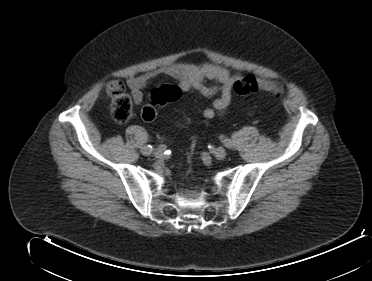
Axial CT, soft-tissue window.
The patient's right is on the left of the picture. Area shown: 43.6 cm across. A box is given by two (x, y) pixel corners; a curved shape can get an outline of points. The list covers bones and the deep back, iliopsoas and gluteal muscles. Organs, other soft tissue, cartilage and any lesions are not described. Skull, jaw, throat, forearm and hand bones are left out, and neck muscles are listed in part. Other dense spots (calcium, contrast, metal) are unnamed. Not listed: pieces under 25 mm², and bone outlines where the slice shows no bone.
Pelvis.
Anatomy:
Left iliac bone: outline (301, 108) (314, 114) (317, 121) (304, 127) (300, 145) (291, 155) (262, 173) (245, 206) (232, 218) (231, 195) (241, 168) (247, 164) (265, 163) (283, 155) (294, 139) (301, 119)
Right iliac bone: outline (74, 106) (79, 107) (78, 117) (92, 146) (112, 161) (137, 169) (148, 197) (144, 212) (141, 213) (131, 201) (119, 173) (82, 146) (75, 127) (69, 121) (59, 119) (61, 113)
Sacrum: (138, 168)-(240, 230)
Left paraspinal muscles: (205, 228)-(219, 234)
Right paraspinal muscles: (158, 224)-(178, 232)
Left gluteus maximus: outline (301, 185) (305, 186) (304, 193) (289, 211) (254, 230) (233, 233) (235, 225) (259, 203)
Right gluteus maximus: outline (65, 181) (78, 182) (100, 190) (139, 214) (151, 232) (141, 233) (79, 207) (66, 193) (63, 187)
Left gluteus medius: outline (317, 132) (326, 138) (325, 154) (317, 169) (306, 178) (284, 184) (255, 198) (258, 185) (272, 172) (297, 160) (307, 150)
Right gluteus medius: outline (55, 137) (62, 139) (87, 162) (111, 174) (121, 183) (124, 192) (115, 194) (93, 182) (62, 173) (51, 149) (51, 140)
Right gluteus minimus: outline (63, 127) (71, 130) (78, 143) (96, 161) (86, 158) (73, 147)
Left iliopsoas muscle: (230, 116)-(298, 162)
Right iliopsoas muscle: (86, 124)-(148, 162)